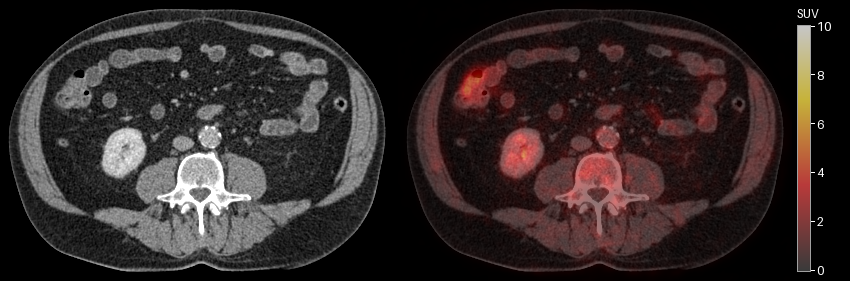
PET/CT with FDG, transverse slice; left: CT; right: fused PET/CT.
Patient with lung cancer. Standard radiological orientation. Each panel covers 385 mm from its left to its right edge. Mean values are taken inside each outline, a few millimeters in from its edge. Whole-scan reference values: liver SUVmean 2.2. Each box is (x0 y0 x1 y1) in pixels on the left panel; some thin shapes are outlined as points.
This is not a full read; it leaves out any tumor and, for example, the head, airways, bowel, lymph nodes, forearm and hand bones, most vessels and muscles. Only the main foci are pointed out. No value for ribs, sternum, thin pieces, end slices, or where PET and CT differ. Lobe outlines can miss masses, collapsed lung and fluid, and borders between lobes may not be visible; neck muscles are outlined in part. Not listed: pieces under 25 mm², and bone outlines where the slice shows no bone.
The slice passes through the abdomen.
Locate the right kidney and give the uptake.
At (102 128 146 177); SUVmean 2.7, above the liver.
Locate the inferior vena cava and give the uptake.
At (173 135 193 150); SUVmean 1.1, below the liver.
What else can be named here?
Right deep back muscles: (133 209 198 254); SUVmean 1.0
Vertebrae (parts of two levels): outline 193,154 213,154 223,172 224,190 250,197 220,207 213,201 205,202 201,214 203,233 199,231 199,214 192,201 176,202 171,207 169,202 157,197 176,188 179,166 185,157 and (182 205 189 211) and (210 205 218 214); SUVmean 2.4
Aorta: (197 126 220 147); SUVmean 1.7, below the liver
Left psoas: (227 155 264 194); SUVmean 1.1
Right psoas: (137 158 175 199); SUVmean 1.0
Left deep back muscles: (208 206 269 253); SUVmean 0.9
On PET there is increased uptake at (123 149 128 158), in or next to the right kidney (peak SUV 5.1 in this picture).
There is also increased uptake at (66 76 82 93) (peak SUV 4.9 in this picture), outside the named organs.